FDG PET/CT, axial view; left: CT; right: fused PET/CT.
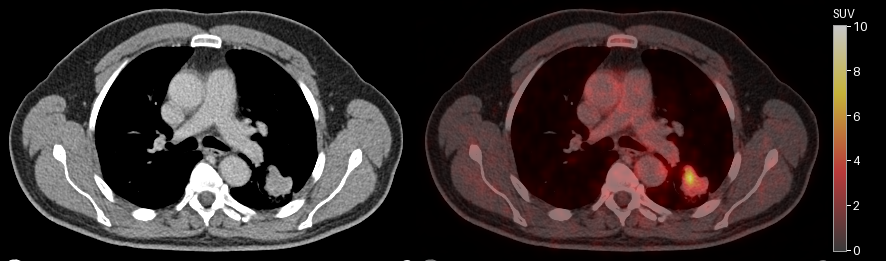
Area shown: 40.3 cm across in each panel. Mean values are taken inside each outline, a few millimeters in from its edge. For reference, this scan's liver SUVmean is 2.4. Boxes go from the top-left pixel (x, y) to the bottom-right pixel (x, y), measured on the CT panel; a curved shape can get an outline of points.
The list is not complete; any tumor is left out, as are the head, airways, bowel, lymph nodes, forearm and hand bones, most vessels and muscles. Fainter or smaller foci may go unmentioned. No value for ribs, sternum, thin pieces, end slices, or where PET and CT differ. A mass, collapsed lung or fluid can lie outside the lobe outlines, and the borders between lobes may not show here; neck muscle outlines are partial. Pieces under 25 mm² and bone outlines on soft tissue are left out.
The slice passes through the chest.
Lower lobe of the left lung outline (264, 161) (270, 164) (266, 167) (268, 172) (263, 185) (269, 196) (276, 198) (281, 195) (283, 198) (293, 184) (300, 189) (293, 191) (286, 203) (273, 208) (259, 209) (240, 203) (231, 194) (231, 188) (246, 184) (253, 172) (251, 164) (257, 167): mean SUV 1.3, below the liver. Lower lobe of the right lung at outline (193, 152) (198, 152) (201, 157) (193, 164) (179, 197) (172, 203) (151, 208). Upper lobe of the left lung (227, 50) to (316, 187): mean SUV 0.6, well below the liver. The upper lobe of the right lung is at (96, 48) to (192, 208), mean SUV 0.6, well below the liver. The aorta is at (168, 73) to (203, 107) and (219, 155) to (250, 186), mean SUV 1.6, below the liver. Pulmonary artery, outline (216, 70) (226, 70) (232, 75) (230, 112) (255, 142) (258, 149) (253, 155) (231, 146) (213, 123) (192, 134) (180, 132) (204, 101) (208, 76), mean SUV 1.6, below the liver. Left paraspinal muscles, (211, 213) to (239, 231), mean SUV 1.4. Right paraspinal muscles, (170, 212) to (201, 231), mean SUV 0.8. Left scapula at outline (357, 149) (361, 151) (360, 162) (348, 174) (340, 189) (314, 212) (310, 225) (301, 227) (316, 206) (340, 184) (347, 171) (349, 159). Right scapula at outline (55, 145) (61, 146) (64, 150) (69, 179) (93, 200) (108, 220) (108, 224) (98, 219) (92, 202) (68, 181) (63, 164) (53, 154). Sternum: (191, 34) to (221, 46). Vertebrae (parts of two levels): (190, 164) to (221, 191) and (213, 193) to (223, 208) and (190, 196) to (199, 208) and (191, 205) to (213, 221) and (225, 209) to (239, 218). Right ribs: (90, 72) to (116, 129) and (96, 176) to (113, 201) and (175, 187) to (192, 210) and (134, 209) to (155, 220). Left ribs: (301, 84) to (316, 118) and (313, 155) to (323, 181) and outline (224, 186) (235, 201) (252, 210) (256, 215) (244, 220) (240, 212) (224, 201) (221, 193) and (276, 201) to (303, 217).
Focal uptake in the chest, left of the midline, next to the lower lobe of the left lung and the upper lobe of the left lung, at (266, 166) to (287, 191): SUV up to 8.2 here.